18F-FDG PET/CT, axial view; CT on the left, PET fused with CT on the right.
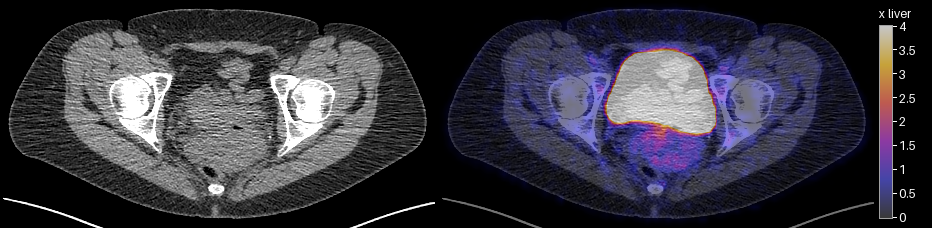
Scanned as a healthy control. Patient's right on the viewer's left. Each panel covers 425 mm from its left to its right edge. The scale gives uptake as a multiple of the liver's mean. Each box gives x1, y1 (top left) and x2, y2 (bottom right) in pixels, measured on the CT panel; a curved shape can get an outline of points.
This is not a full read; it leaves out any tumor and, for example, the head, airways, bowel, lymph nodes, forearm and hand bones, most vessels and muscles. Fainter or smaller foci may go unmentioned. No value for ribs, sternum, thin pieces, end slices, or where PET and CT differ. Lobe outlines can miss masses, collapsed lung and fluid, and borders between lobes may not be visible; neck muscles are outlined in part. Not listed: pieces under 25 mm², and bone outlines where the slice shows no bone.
Pelvis.
Urinary bladder, x1=187 y1=85 x2=214 y2=104, peak above 4 times the liver's mean, the top of the scale. Left external iliac or femoral artery at x1=289 y1=56 x2=296 y2=63. Right external iliac or femoral artery: x1=151 y1=53 x2=158 y2=61. Left external iliac or femoral vein: x1=279 y1=59 x2=290 y2=71. Right external iliac or femoral vein: x1=157 y1=58 x2=167 y2=69. Left gluteus maximus outline 366,110 371,113 370,125 341,157 262,194 240,194 243,184 254,173 313,149 341,129 352,116: mean uptake 0.2 times the liver's. Right gluteus maximus outline 71,110 88,116 98,126 152,158 182,170 193,184 193,195 186,197 157,185 144,175 89,148 72,131 69,123: mean uptake 0.2 times the liver's. Left gluteus medius at x1=354 y1=78 x2=368 y2=115. Right gluteus medius, x1=65 y1=52 x2=90 y2=114, mean uptake 0.3 times the liver's. The left gluteus minimus is at x1=340 y1=70 x2=353 y2=112. Right gluteus minimus: outline 89,79 94,79 97,82 99,95 110,113 110,117 103,114 102,110 89,97 86,91. The left iliopsoas is at x1=294 y1=49 x2=325 y2=75, mean uptake 0.3 times the liver's. The right iliopsoas is at x1=122 y1=44 x2=150 y2=71, mean uptake 0.3 times the liver's. Left hip bone around the acetabulum, outline 269,75 291,75 299,79 294,86 296,89 287,93 285,101 295,119 300,118 298,115 305,119 321,119 321,128 282,155 279,150 286,140 285,116 277,93 271,88, mean uptake 0.7 times the liver's. The right hip bone around the acetabulum is at outline 152,72 171,75 154,122 154,134 158,139 156,149 120,121 123,115 141,113 148,102 151,105 154,90 149,92 140,76, mean uptake 0.6 times the liver's. Coccyx or lowest sacrum at x1=209 y1=184 x2=224 y2=194. Left femur x1=292 y1=79 x2=335 y2=122: mean uptake 0.3 times the liver's. Right femur x1=109 y1=75 x2=151 y2=117: mean uptake 0.3 times the liver's.
Increased uptake in or close to the urinary bladder lies at x1=165 y1=48 x2=277 y2=136; peak above 4 times the liver's mean, the top of the scale. The bladder's area of uptake on PET is larger than its outline on the CT.